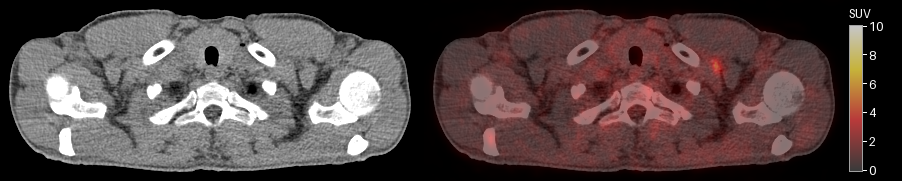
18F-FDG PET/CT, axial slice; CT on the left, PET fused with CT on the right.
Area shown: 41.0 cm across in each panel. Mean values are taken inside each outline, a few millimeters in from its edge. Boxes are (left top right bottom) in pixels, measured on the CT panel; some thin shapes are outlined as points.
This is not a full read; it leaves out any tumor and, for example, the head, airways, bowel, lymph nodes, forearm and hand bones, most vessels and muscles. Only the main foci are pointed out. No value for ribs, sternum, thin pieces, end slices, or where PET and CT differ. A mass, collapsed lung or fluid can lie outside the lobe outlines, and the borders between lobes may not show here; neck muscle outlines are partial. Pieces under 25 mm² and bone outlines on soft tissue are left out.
Level of the thoracic inlet.
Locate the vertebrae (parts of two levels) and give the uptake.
At (197 83 228 98) and (174 101 212 125) and (217 102 253 125); SUVmean 1.7.
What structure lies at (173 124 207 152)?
Right deep back muscles, SUVmean 1.2.
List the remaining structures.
Right scapula: outline 73,86 82,100 102,102 106,108 102,116 81,119 72,125 73,154 67,155 59,149 59,134 72,123 67,115 57,113 50,101 60,100; SUVmean 1.3
Left thyroid lobe: (213 36 232 68); SUVmean 1.6
Right humerus: (44 73 74 100); SUVmean 0.8
Left humerus: (337 71 379 116); SUVmean 0.6
Right ribs: (148 85 160 98) and outline 191,92 194,94 194,99 190,105 177,110 166,123 153,121 153,116 178,105
Right thyroid lobe: (191 36 212 68)
Left clavicle: (248 43 275 67); SUVmean 1.0
Right clavicle: (142 40 174 66); SUVmean 0.8
Left deep back muscles: (218 120 249 153); SUVmean 1.4
Left scapula: (309 100 359 125) and (347 135 367 154); SUVmean 1.1
Left ribs: (262 82 275 93) and (231 93 266 118)
A focus of increased uptake lies in the lower neck, left of the midline, at (287 58 298 73); peak SUV 4.8 in this picture.